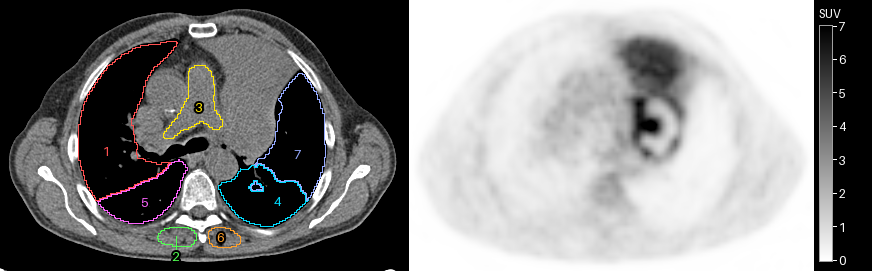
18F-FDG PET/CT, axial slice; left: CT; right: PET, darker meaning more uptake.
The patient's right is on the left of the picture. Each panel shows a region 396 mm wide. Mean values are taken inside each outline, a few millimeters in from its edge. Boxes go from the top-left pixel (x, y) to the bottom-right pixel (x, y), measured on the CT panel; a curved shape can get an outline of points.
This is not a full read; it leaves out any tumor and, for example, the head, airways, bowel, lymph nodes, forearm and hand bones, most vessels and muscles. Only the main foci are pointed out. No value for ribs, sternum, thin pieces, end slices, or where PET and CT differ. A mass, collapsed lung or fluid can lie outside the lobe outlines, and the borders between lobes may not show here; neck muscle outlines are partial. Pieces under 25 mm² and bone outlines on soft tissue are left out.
Thoracic level.
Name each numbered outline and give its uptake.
1: right upper lobe, SUVmean 0.6
2: right deep back muscles, SUVmean 0.9
3: pulmonary artery, SUVmean 1.9
4: left lower lobe, SUVmean 0.4
5: right lower lobe, SUVmean 0.7
6: left deep back muscles, SUVmean 0.9
7: left upper lobe, SUVmean 0.3
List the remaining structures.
Aorta: (146, 73) to (183, 110) and (206, 148) to (237, 180); SUVmean 1.9
Left scapula: outline (360, 165) (367, 165) (368, 172) (362, 177) (353, 179) (337, 205) (310, 227) (311, 222) (323, 215) (343, 193) (348, 179)
Right scapula: outline (41, 166) (47, 167) (62, 185) (68, 206) (73, 214) (90, 225) (95, 233) (69, 213) (62, 189) (55, 182) (45, 179) (38, 173)
Sternum: (189, 23) to (216, 37)
Vertebrae (parts of two levels): (181, 170) to (216, 209) and (175, 216) to (220, 230) and (198, 233) to (205, 241); SUVmean 2.3
Right ribs: (80, 61) to (106, 100) and (69, 134) to (77, 161) and (78, 185) to (102, 220) and (162, 213) to (175, 222)
Left ribs: (292, 54) to (320, 89) and (325, 124) to (333, 147) and (311, 171) to (330, 209) and (254, 230) to (271, 234)
Increased uptake in the chest, left of the midline covers (208, 36) to (283, 159) (peak above SUV 7, the top of the scale). Focal uptake in the chest, left of the midline, next to the left upper lobe, at (259, 137) to (270, 153): peak SUV 4.0 in this picture.